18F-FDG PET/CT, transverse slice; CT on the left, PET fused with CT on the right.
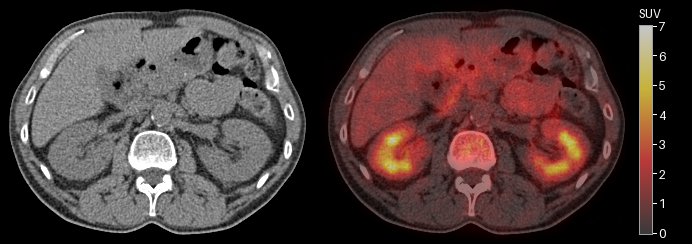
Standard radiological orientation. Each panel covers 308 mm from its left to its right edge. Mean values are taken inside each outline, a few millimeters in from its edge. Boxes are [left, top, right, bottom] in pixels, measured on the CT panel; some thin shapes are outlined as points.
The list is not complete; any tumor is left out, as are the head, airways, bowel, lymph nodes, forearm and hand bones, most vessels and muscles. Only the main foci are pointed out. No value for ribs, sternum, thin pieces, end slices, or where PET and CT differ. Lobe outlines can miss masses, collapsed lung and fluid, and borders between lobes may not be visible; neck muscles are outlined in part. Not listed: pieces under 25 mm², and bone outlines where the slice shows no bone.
The slice passes through the abdomen.
Gallbladder at [96, 67, 110, 94]. The left kidney is at [199, 119, 271, 180], SUVmean 3.1. Right kidney [48, 121, 112, 178]: SUVmean 3.4. Liver, outline 130,27 137,27 142,33 155,28 197,28 200,32 158,64 139,57 115,72 99,66 95,72 101,88 101,109 67,124 46,143 36,146 31,138 34,107 59,62 79,39 88,34, SUVmean 1.4. Pancreas [145, 70, 186, 95]: SUVmean 1.6. The stomach is at [156, 36, 212, 75], SUVmean 1.4. Aorta [151, 102, 170, 124]: SUVmean 1.1. Inferior vena cava at [124, 99, 146, 115]. The left deep back muscles are at [159, 185, 224, 223], SUVmean 0.5. Right deep back muscles, [81, 190, 146, 223], SUVmean 0.4. Left psoas, [179, 141, 194, 172], SUVmean 0.5. Right psoas [113, 141, 126, 177]: SUVmean 0.5. The vertebrae (parts of two levels) are at [128, 131, 175, 169] and [164, 175, 172, 189] and [136, 176, 143, 186] and outline 162,182 167,189 155,199 155,214 151,215 150,199 139,190 139,187 142,184 147,184 154,188, SUVmean 2.5. Right ribs at [41, 68, 46, 75] and [25, 87, 35, 103] and [21, 124, 27, 141] and [41, 165, 49, 177]. Left ribs at [269, 77, 277, 90] and [284, 104, 292, 118] and [285, 141, 291, 157] and [258, 173, 267, 186].
On PET there is increased uptake at [228, 162, 247, 172] and [241, 132, 260, 157], in or next to the left kidney (highest among them: peak SUV 6.1 in this picture). On PET there is increased uptake at [62, 152, 90, 171] and [66, 134, 81, 147], in or next to the right kidney (brightest of these: peak SUV 6.4 in this picture).